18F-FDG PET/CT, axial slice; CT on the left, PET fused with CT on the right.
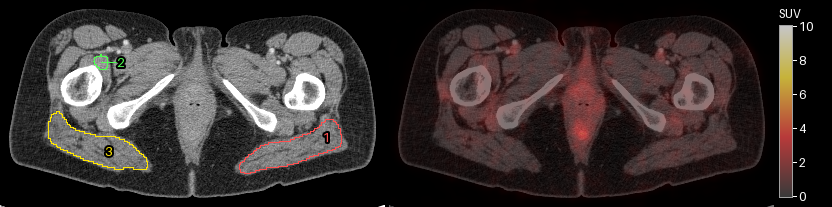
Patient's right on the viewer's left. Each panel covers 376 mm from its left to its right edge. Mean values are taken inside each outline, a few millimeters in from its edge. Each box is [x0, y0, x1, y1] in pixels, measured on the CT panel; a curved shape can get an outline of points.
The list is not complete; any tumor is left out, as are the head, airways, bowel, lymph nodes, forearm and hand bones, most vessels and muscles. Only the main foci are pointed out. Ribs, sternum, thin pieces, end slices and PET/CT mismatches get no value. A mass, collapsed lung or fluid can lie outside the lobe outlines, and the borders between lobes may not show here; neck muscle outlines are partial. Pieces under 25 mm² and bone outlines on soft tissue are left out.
Pelvis.
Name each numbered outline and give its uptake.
1: left gluteus maximus, SUVmean 0.6
2: right iliopsoas
3: right gluteus maximus, SUVmean 0.5
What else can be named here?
Left inferior pubic (ischiopubic) ramus and ischium: outline 222,79 260,110 275,114 275,129 270,132 257,126 253,116 225,87; SUVmean 0.5
Right inferior pubic (ischiopubic) ramus and ischium: outline 170,74 175,74 172,80 133,111 126,127 116,129 111,126 108,108 138,99; SUVmean 0.5
Left femur: [285, 73, 324, 110]; SUVmean 0.7
Right femur: [60, 65, 102, 106]; SUVmean 0.6